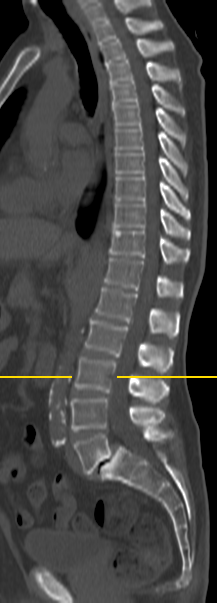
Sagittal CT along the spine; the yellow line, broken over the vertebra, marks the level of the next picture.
Level: L3.
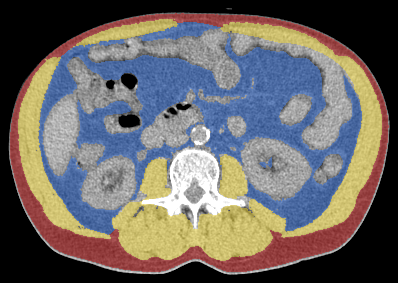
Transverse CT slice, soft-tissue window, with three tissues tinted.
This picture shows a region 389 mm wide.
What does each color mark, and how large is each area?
Blue: visceral fat, 226 cm²
Red: subcutaneous fat, 109 cm²
Yellow: skeletal muscle, 186 cm²